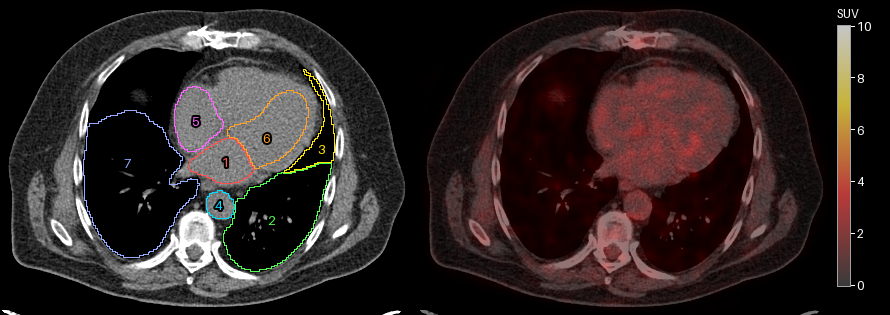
18F-FDG PET/CT, transverse slice; left: CT; right: fused PET/CT.
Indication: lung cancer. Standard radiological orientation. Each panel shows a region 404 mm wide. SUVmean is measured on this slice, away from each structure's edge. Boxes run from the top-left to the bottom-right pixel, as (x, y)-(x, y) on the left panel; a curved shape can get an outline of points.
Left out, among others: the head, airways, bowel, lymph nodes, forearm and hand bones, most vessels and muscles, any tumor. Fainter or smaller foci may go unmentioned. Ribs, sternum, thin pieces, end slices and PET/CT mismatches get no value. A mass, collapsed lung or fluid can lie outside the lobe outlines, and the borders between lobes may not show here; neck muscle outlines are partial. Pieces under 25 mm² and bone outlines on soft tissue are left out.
Chest.
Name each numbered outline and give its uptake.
1: left atrium, SUVmean 1.8
2: left lower lobe, SUVmean 0.7
3: left upper lobe, SUVmean 0.6
4: aorta, SUVmean 1.6
5: right atrium, SUVmean 1.6
6: left ventricle, SUVmean 1.7
7: right lower lobe, SUVmean 0.6
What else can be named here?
Right middle lobe: (89, 50)-(199, 128); SUVmean 0.5
Myocardium: outline (284, 81) (302, 84) (313, 93) (317, 106) (316, 131) (302, 154) (288, 168) (258, 177) (255, 169) (279, 161) (300, 140) (309, 117) (306, 98) (300, 92) (286, 89) (270, 98) (253, 118) (229, 126) (227, 121) (245, 109) (264, 89); SUVmean 1.2
Right ventricle: (207, 66)-(288, 122); SUVmean 1.7
Left deep back muscles: (197, 269)-(239, 291); SUVmean 1.0
Right deep back muscles: (147, 263)-(185, 283); SUVmean 1.1
Left scapula: (334, 225)-(346, 237)
Right scapula: (52, 220)-(70, 244)
Sternum: (201, 29)-(240, 48)
Vertebrae (parts of three levels): outline (190, 212) (208, 216) (213, 229) (210, 232) (205, 222) (192, 220) (188, 229) (183, 232) (183, 239) (189, 243) (183, 247) (186, 255) (183, 257) (177, 254) (181, 243) (181, 219) and (201, 244)-(211, 259) and (180, 258)-(211, 271) and (187, 276)-(193, 283)
Right ribs: (98, 56)-(122, 83) and (80, 104)-(88, 137) and (73, 158)-(82, 185) and (77, 199)-(92, 239) and outline (172, 236) (175, 236) (177, 245) (164, 260) (147, 267) (137, 265) (162, 252) (169, 245)
Left ribs: (315, 72)-(334, 106) and (335, 129)-(342, 158) and (324, 178)-(334, 205) and (304, 223)-(322, 252) and outline (216, 241) (219, 243) (217, 252) (226, 264) (253, 277) (238, 278) (224, 272) (212, 253) (213, 244)